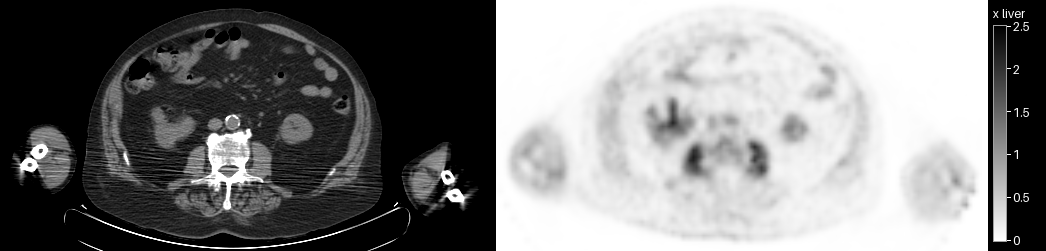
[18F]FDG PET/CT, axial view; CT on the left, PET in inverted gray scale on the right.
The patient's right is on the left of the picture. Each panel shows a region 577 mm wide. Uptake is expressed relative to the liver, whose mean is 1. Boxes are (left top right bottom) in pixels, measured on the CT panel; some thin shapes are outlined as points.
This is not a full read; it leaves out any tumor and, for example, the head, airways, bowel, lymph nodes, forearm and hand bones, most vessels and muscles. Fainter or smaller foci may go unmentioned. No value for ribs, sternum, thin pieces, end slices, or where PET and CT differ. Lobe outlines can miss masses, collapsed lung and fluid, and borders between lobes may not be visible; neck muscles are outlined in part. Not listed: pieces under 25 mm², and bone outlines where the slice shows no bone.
Abdominal level.
| Structure | Location | Uptake |
|---|---|---|
| left kidney | (280 113 312 143) | about 0.9 x liver |
| right kidney | (152 108 193 146) | about 1.3 x liver |
| aorta | (225 114 239 129) | - |
| IVC | (208 118 221 129) | - |
| left paraspinal muscles | (233 186 276 217) | about 0.3 x liver |
| right paraspinal muscles | (177 188 222 216) | about 0.3 x liver |
| left psoas muscle | (251 144 269 176) | about 1.6 x liver |
| right psoas muscle | (187 147 204 175) | - |
| vertebra | outline 234,134 244,140 248,149 248,157 243,165 245,172 262,181 232,182 229,187 229,208 225,208 227,185 224,180 220,179 210,186 205,182 196,184 192,181 204,178 212,172 208,145 217,137 | about 0.9 x liver |
| right rib | (124 154 128 163) | - |
There is a focus of increased uptake in the right psoas muscle (up to 2.2 x liver), at (194 151 200 162).